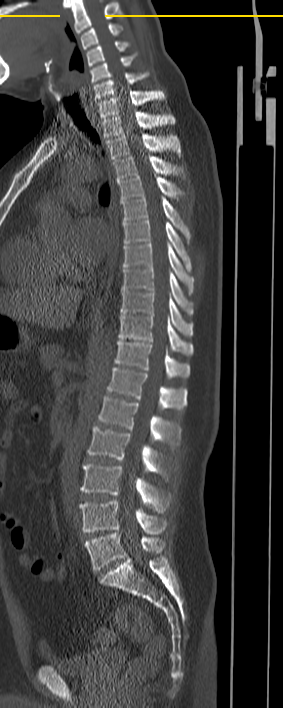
Sagittal CT along the spine; the yellow line, broken over the vertebra, marks the level of the next picture.
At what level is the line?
The line crosses the C2 vertebral body.
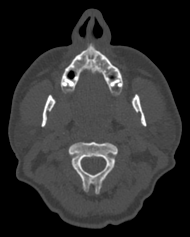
Axial CT, bone window.
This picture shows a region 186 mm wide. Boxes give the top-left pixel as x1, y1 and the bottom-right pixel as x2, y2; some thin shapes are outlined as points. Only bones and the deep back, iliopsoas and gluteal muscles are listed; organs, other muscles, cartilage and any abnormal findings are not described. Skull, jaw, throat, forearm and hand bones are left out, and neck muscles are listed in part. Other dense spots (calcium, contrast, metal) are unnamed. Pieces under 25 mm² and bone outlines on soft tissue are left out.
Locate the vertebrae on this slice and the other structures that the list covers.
Labeled structures:
- C2 vertebra: x1=68 y1=142 x2=116 y2=194